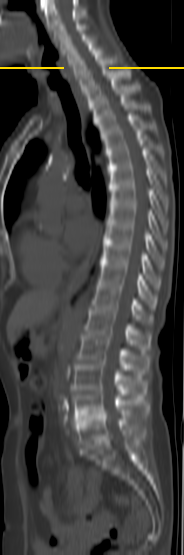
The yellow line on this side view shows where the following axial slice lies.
The line crosses the C6 vertebral body.
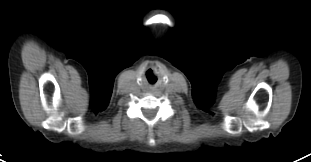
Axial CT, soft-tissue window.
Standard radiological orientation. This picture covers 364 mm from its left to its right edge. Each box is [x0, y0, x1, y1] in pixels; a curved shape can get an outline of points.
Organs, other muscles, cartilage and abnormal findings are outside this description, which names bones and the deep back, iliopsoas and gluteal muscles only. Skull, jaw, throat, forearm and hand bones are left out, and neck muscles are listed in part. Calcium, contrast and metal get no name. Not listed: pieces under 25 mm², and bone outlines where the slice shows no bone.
The C6 vertebra is at [127, 96, 168, 124]. The part of C7 is at [157, 105, 173, 117]. Left clavicle: [226, 117, 241, 131]. Right clavicle: [67, 119, 79, 130]. Left humerus at [247, 82, 271, 118]. Right humerus at [39, 73, 61, 117]. Left scapula: [244, 116, 267, 129]. Right scapula at [43, 113, 65, 130]. Left paraspinal muscles (part): [156, 121, 175, 140]. Right paraspinal muscles (part) at [123, 120, 144, 138].